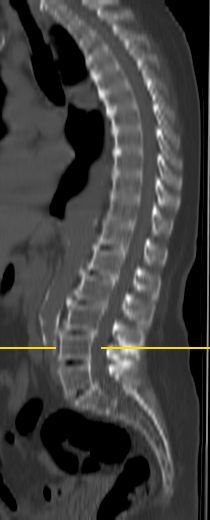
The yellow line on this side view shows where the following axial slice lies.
The line crosses the L4 vertebral body.
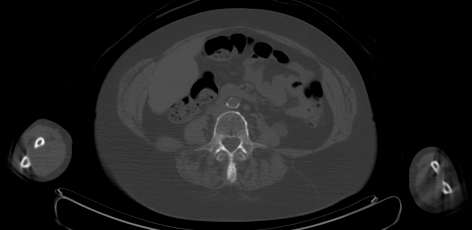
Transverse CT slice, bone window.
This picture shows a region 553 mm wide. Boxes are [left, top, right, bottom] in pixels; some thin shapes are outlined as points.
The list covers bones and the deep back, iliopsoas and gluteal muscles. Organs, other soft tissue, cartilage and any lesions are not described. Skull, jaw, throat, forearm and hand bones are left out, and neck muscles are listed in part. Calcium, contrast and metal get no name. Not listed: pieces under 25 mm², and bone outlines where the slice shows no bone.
[{"structure": "part of L3", "location": "[228, 164, 235, 182] and [236, 152, 245, 160] and [217, 153, 224, 160]"}, {"structure": "L4 vertebra", "location": "outline 228,111 238,112 244,118 248,138 252,142 268,148 254,147 249,157 239,148 233,155 227,174 229,157 224,150 212,155 208,149 195,149 212,139 217,118"}, {"structure": "left deep back muscles", "location": "[239, 154, 284, 188]"}, {"structure": "right deep back muscles", "location": "[176, 154, 224, 186]"}, {"structure": "left psoas", "location": "[256, 118, 278, 145]"}, {"structure": "right psoas", "location": "[185, 118, 206, 143]"}]